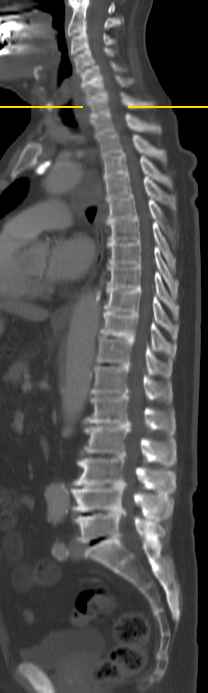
Sagittal CT along the spine; the yellow line, broken over the vertebra, marks the level of the next picture.
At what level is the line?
The slice is at C7.
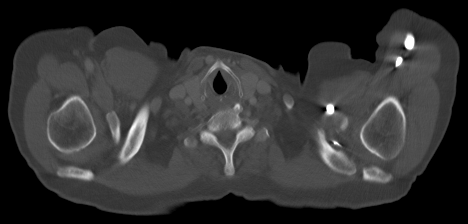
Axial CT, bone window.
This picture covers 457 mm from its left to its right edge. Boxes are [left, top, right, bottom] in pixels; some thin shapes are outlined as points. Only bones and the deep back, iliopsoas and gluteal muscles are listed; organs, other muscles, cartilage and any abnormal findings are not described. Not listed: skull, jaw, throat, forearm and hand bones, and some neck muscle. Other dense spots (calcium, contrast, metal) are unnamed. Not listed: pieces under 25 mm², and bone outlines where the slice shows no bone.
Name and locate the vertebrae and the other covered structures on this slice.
Anatomy:
C7: outline 236,105 241,108 240,118 256,118 258,122 251,126 253,134 236,145 231,154 233,174 226,174 222,149 203,142 200,132 189,128 202,123 201,130 207,131 206,121 212,115
Part of T1: [257, 128, 268, 140] and [185, 137, 196, 147]
Left clavicle: [315, 130, 355, 174]
Right clavicle: [117, 104, 148, 164]
Left humerus: [359, 95, 405, 159]
Right humerus: [47, 95, 96, 154]
Left scapula: [362, 165, 389, 182] and [339, 117, 347, 130]
Right scapula: [58, 166, 94, 180] and [107, 113, 121, 148]
Left paraspinal muscles (part): [237, 143, 262, 170]
Right paraspinal muscles (part): [191, 148, 221, 171]